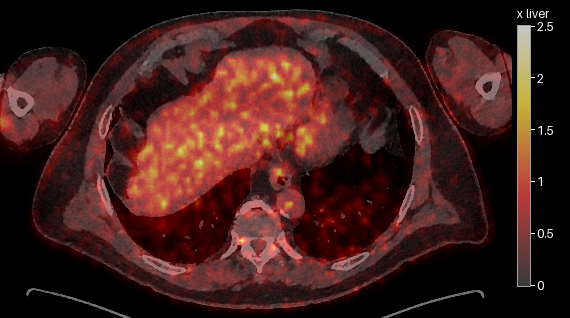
[18F]FDG PET/CT, transverse slice; PET fused with CT.
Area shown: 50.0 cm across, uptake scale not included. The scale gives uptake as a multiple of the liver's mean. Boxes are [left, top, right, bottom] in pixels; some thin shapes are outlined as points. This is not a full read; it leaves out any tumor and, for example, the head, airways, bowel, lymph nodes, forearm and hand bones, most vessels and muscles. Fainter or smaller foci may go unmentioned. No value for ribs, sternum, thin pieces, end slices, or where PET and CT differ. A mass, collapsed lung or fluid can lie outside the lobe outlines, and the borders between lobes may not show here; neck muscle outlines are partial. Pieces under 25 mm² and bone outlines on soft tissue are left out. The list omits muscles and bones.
Lower chest and upper abdomen.
| Structure | Location | Uptake |
|---|---|---|
| liver | [126, 44, 317, 217] | mean uptake on this slice 1.0 times the whole liver's mean |
| lower lobe of the left lung | [293, 147, 413, 258] | about 0.3 x liver |
| lower lobe of the right lung | [107, 169, 249, 263] and [106, 146, 109, 158] | about 0.4 x liver |
| upper lobe of the left lung | [399, 110, 415, 157] | - |
| heart muscle | [295, 107, 351, 161] | about 0.7 x liver |
| right ventricle | [328, 84, 340, 93] | - |
| aorta | [276, 189, 304, 217] | about 0.8 x liver |
| IVC | [240, 149, 257, 166] | - |